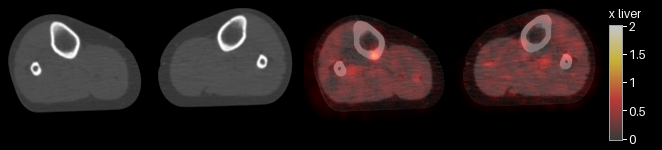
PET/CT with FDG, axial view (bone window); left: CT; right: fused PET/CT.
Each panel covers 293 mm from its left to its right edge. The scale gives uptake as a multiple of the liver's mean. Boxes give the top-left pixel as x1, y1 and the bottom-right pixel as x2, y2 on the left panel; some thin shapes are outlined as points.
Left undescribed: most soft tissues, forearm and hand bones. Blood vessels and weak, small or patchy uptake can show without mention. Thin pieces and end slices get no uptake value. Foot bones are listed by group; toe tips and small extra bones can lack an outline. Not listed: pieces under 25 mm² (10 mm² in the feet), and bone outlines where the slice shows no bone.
Lower legs.
| Structure | Location | Uptake |
|---|---|---|
| left fibula | x1=256 y1=54 x2=267 y2=68 | - |
| right fibula | x1=30 y1=61 x2=41 y2=76 | - |
| left tibia | x1=217 y1=15 x2=247 y2=52 | about 0.1 x liver |
| right tibia | x1=49 y1=21 x2=80 y2=59 | about 0.2 x liver |